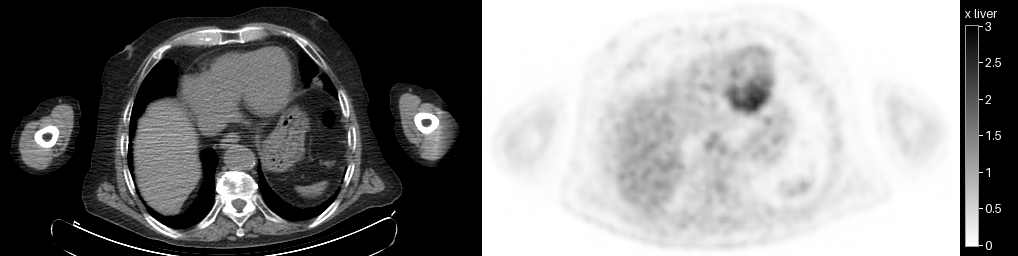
PET/CT with FDG, axial slice; left: CT; right: PET, darker meaning more uptake.
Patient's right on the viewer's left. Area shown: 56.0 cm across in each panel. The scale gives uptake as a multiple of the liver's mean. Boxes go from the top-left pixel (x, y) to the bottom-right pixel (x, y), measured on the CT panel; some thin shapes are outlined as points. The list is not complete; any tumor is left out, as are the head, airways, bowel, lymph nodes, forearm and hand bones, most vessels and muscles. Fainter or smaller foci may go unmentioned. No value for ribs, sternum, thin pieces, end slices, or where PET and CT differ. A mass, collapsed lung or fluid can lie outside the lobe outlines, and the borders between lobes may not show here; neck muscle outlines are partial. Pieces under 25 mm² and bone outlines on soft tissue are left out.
Lower chest and upper abdomen.
Outlined structures:
Liver: (134, 99) to (199, 213); mean uptake on this slice 1.0 times the whole liver's mean
Lower lobe of the left lung: outline (258, 169) (268, 188) (283, 203) (295, 208) (314, 208) (337, 193) (334, 200) (316, 216) (304, 220) (287, 220) (272, 211) (265, 202) (259, 186)
Lower lobe of the right lung: outline (208, 149) (213, 150) (216, 157) (213, 200) (208, 212) (198, 222) (180, 229) (160, 222) (148, 208) (163, 217) (173, 217) (184, 213) (198, 200) (205, 180) (201, 153) and (128, 150) to (131, 168); about 0.5 x liver
Middle lobe of the right lung: (130, 62) to (176, 131); about 0.2 x liver
Upper lobe of the left lung: (300, 58) to (316, 81) and (322, 75) to (335, 91)
Spleen: (296, 181) to (327, 196)
Stomach with its contents: (260, 105) to (309, 171); about 0.7 x liver
Heart muscle: (239, 47) to (293, 117); about 1.3 x liver
Right atrium: (182, 79) to (229, 120); about 0.7 x liver
Left ventricle: (254, 54) to (285, 105); about 1.1 x liver
Right ventricle: (201, 49) to (264, 101); about 0.7 x liver
Aorta: (223, 145) to (254, 170); about 0.7 x liver
IVC: (198, 117) to (222, 134)
Left paraspinal muscles: (245, 218) to (282, 234); about 0.5 x liver
Right paraspinal muscles: (202, 220) to (235, 237); about 0.5 x liver
Left humerus: (415, 113) to (438, 133); about 0.2 x liver
Right humerus: (35, 126) to (58, 147); about 0.2 x liver
Sternum: (215, 30) to (245, 43)
Vertebrae (parts of three levels): (217, 172) to (255, 211) and (225, 212) to (250, 225) and (236, 228) to (242, 236)
Right ribs: (124, 101) to (131, 122) and (121, 136) to (127, 155) and (124, 170) to (134, 194) and outline (217, 197) (222, 203) (218, 213) (208, 225) (198, 229) (197, 226) (209, 214) and outline (148, 216) (161, 225) (178, 233) (180, 236) (174, 237) (160, 231) (147, 220) (146, 218)
Left ribs: (309, 50) to (324, 66) and (339, 93) to (348, 116) and (348, 129) to (355, 149) and (345, 165) to (353, 185) and (257, 197) to (282, 222) and (309, 202) to (337, 227)